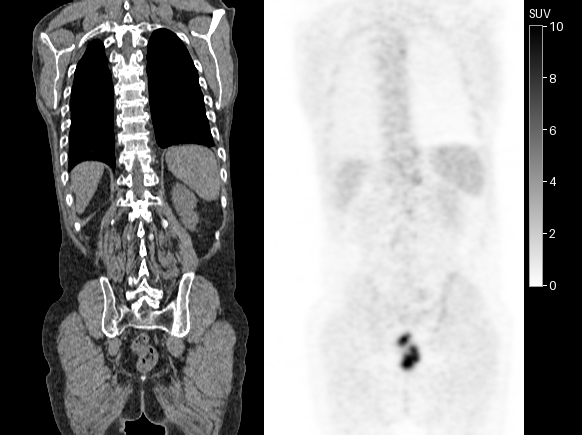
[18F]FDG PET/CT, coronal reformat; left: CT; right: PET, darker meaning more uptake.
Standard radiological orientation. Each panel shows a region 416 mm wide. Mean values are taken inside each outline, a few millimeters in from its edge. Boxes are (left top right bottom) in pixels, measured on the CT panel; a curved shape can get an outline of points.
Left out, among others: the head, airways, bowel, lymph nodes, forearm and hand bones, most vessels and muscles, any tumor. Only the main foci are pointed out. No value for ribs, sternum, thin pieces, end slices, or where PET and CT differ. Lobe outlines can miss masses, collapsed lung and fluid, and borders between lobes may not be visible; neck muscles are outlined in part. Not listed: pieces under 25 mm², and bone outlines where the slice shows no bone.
The plane lies in the back part of the trunk.
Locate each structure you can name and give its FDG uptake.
Outlined structures:
- Left kidney: (170 182 198 230); SUVmean 1.6
- Liver: (70 161 103 213); SUVmean 1.8
- Left lower lobe: (146 67 212 147); SUVmean 0.3
- Right lower lobe: (68 62 114 168); SUVmean 0.6
- Left upper lobe: (146 28 197 78); SUVmean 0.5
- Right upper lobe: (74 39 106 72); SUVmean 0.6
- Spleen: (165 144 219 200); SUVmean 2.1
- Left deep back muscles: (148 225 177 276) and (131 0 147 21); SUVmean 0.8
- Right deep back muscles: (105 225 135 291) and (104 0 123 23); SUVmean 0.9
- Left gluteus maximus: (157 322 235 434); SUVmean 0.8
- Right gluteus maximus: (57 311 128 434); SUVmean 0.8
- Left gluteus medius: (190 277 218 340); SUVmean 1.1
- Right gluteus medius: (79 277 102 327); SUVmean 1.0
- Left ilium: (173 272 194 336); SUVmean 1.5
- Right ilium: (99 276 116 336); SUVmean 1.3
- Sacrum and coccyx: (115 296 175 335) and (145 296 158 306) and (141 377 144 380); SUVmean 1.2
- Left scapula: outline 215,9 222,9 223,11 209,39 211,50 216,60 221,88 219,106 216,106 220,90 215,60 209,50 206,39 193,35 208,33; SUVmean 0.7
- Right scapula: outline 41,34 45,34 48,37 51,46 56,51 62,51 57,60 58,78 55,82 55,106 54,81 56,78 56,60 51,49 43,42 and (68 47 72 50)
- Vertebrae (parts of 17 levels): (124 2 128 8) and (123 13 131 21) and (106 22 147 35) and (115 36 121 46) and (132 36 137 46) and (115 54 139 70) and (117 71 141 87) and (118 86 143 102) and (120 103 145 119) and (120 120 147 136) and (122 137 149 153) and (123 154 134 170) and (137 154 151 170) and (125 174 131 185) and (144 174 150 185) and (117 189 159 218) and (128 212 131 220) and (148 212 151 220) and (111 219 114 224) and (161 219 166 226) and (137 221 143 235) and (150 234 152 239) and (139 240 145 256) and outline 143,259 145,269 147,270 147,275 143,273 138,277 138,280 134,282 134,277 135,279 137,278 141,262 and (128 279 158 297); SUVmean 1.8
- Right ribs: outline 101,24 105,24 106,29 100,33 97,33 96,35 90,36 84,42 82,42 80,46 78,46 85,34 91,30 94,30 and (104 37 114 46) and (110 51 116 63) and (68 66 74 76) and (113 67 116 76) and (115 84 117 93) and (64 88 69 98) and (117 99 119 108) and (61 105 67 115) and (117 116 119 125) and (61 120 69 130) and (118 135 120 141) and (60 137 67 147) and (60 152 66 164) and (119 154 122 162) and (61 171 67 185) and (117 176 123 183) and (66 195 70 205) and (74 223 78 230)
- Left ribs: (148 24 159 29) and (178 34 189 44) and (138 36 145 46) and (137 49 141 59) and (193 62 201 72) and (140 66 142 74) and (199 79 206 89) and (204 96 211 106) and (207 112 214 121) and (211 127 218 140) and (218 148 224 160) and (221 169 225 181) and (152 174 157 185) and (222 197 225 207) and (216 231 218 239)
Further areas of uptake in the abdomen or pelvis: (136 345 155 368) and (133 334 145 346); highest among them: peak above SUV 10, the top of the scale.